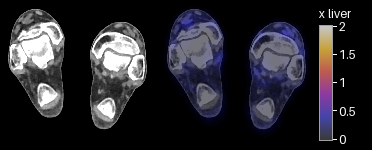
[18F]FDG PET/CT, axial slice; left: CT; right: fused PET/CT.
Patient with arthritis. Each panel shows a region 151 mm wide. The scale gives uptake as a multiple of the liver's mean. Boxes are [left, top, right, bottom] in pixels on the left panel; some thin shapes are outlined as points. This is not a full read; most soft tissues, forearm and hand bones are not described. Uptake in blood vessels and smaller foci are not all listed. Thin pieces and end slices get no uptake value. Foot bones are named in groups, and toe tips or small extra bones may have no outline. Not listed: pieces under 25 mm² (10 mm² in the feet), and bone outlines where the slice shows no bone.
Ankle or foot level.
Outlined structures:
- Left fibula: [127, 54, 145, 80]; mean uptake 0.1 times the liver's
- Right fibula: [11, 44, 28, 69]; mean uptake 0.1 times the liver's
- Left tibia: [92, 33, 139, 58]; mean uptake 0.1 times the liver's
- Right tibia: [18, 22, 62, 44]; mean uptake 0.1 times the liver's
- Left tarsal bones: [103, 50, 133, 75] and [98, 100, 113, 118]; mean uptake 0.1 times the liver's
- Right tarsal bones: [20, 34, 53, 67] and [40, 85, 56, 104]; mean uptake 0.1 times the liver's